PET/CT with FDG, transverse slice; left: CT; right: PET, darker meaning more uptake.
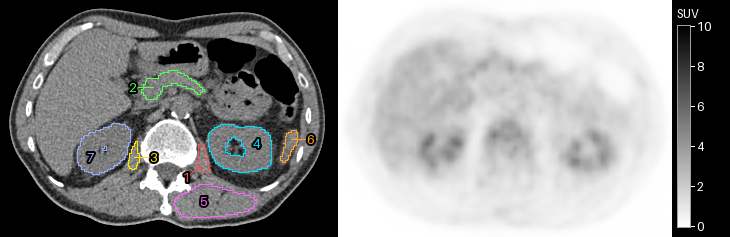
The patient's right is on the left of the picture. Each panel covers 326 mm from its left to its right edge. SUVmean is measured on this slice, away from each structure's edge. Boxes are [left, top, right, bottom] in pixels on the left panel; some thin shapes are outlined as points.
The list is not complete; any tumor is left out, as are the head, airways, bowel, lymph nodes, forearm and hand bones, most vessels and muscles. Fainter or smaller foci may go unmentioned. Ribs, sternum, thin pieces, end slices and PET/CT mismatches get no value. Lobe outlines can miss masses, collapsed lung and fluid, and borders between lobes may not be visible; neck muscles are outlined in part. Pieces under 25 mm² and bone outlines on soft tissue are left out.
The slice passes through the abdomen.
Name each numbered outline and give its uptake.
1: left psoas muscle
2: pancreas, mean SUV 2.0
3: right psoas muscle
4: left kidney, mean SUV 2.8
5: left paraspinal muscles, mean SUV 0.8
6: spleen
7: right kidney, mean SUV 3.7
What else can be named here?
Liver: [34, 29, 176, 174]; mean SUV 2.4
Stomach with its contents: [138, 41, 208, 75]; mean SUV 1.5
Aorta: [171, 95, 191, 117]; mean SUV 2.0
IVC: [138, 103, 151, 108]
Right paraspinal muscles: [78, 183, 157, 214]; mean SUV 0.7
Vertebrae (parts of two levels): [140, 120, 196, 188] and [177, 170, 190, 189] and outline 154,180 159,181 165,190 175,181 179,181 182,189 172,189 167,192 167,203 170,206 170,212 167,214 160,209 165,202 165,195 159,189 151,188; mean SUV 2.9 outside the focus
Right ribs: [44, 55, 51, 63] and [34, 73, 42, 88] and [26, 101, 31, 114] and [28, 138, 33, 149] and [49, 176, 62, 185]
Left ribs: [298, 73, 307, 86] and [306, 107, 310, 122] and [297, 147, 302, 160] and [262, 183, 277, 189]
On PET there is increased uptake at [233, 157, 241, 165], [254, 134, 260, 141] and [263, 153, 267, 161], in or next to the left kidney (brightest of these: SUV up to 4.8 here). On PET there is increased uptake at [83, 134, 96, 165] and [104, 137, 123, 159], in or next to the right kidney (highest among them: SUV up to 5.6 here).
There is a focus of increased uptake in the spine (SUV up to 5.1 here), at [152, 131, 162, 138].